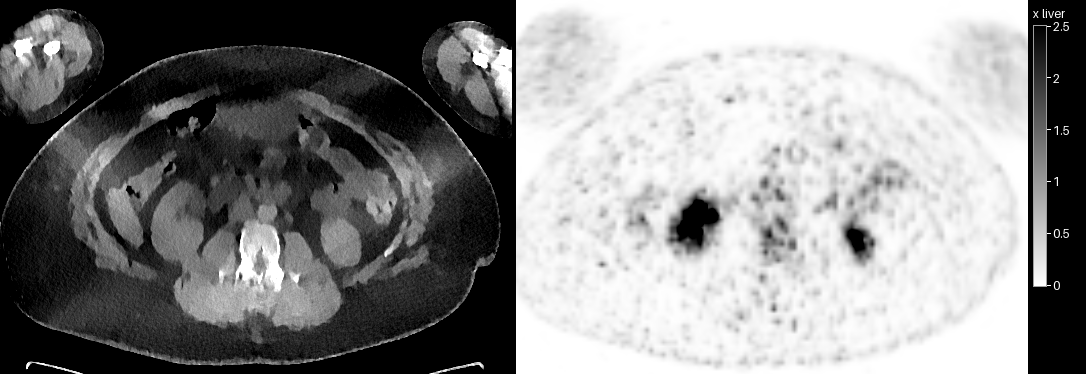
PET/CT with FDG, transverse slice; CT on the left, PET in inverted gray scale on the right.
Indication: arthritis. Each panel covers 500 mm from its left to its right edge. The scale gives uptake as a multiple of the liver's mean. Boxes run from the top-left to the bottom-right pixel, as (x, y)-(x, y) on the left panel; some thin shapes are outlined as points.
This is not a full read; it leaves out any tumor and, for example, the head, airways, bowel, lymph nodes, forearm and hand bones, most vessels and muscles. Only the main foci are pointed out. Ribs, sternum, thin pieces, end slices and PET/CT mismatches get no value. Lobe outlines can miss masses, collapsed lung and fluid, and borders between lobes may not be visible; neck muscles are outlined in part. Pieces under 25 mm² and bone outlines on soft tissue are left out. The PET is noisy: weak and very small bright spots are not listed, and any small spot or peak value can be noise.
The slice passes through the abdomen.
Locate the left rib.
At (385, 247)-(391, 255).
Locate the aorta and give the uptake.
At (258, 203)-(277, 220); mean uptake 0.6 times the liver's.
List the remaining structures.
Left kidney: (321, 220)-(361, 265); mean uptake 2.0 times the liver's
Liver: (107, 189)-(139, 241)
Inferior vena cava: (232, 201)-(252, 217); mean uptake 0.6 times the liver's
Right deep back muscles: (180, 281)-(253, 321); mean uptake 0.2 times the liver's
Right kidney: (150, 183)-(201, 257); mean uptake 2.4 times the liver's
Left psoas: (283, 232)-(310, 269); mean uptake 0.2 times the liver's
Right psoas: (203, 230)-(234, 269); mean uptake 0.1 times the liver's
Left deep back muscles: (264, 278)-(336, 325); mean uptake 0.1 times the liver's
Vertebra: (236, 223)-(283, 286) and (219, 269)-(229, 277) and (290, 272)-(298, 282); mean uptake 1.0 times the liver's
On PET there is increased uptake at (330, 227)-(349, 252), in or next to the left kidney (peak above 2.5 times the liver's mean, the top of the scale). Increased uptake in or close to the right kidney lies at (159, 198)-(202, 246); peak above 2.5 times the liver's mean, the top of the scale.